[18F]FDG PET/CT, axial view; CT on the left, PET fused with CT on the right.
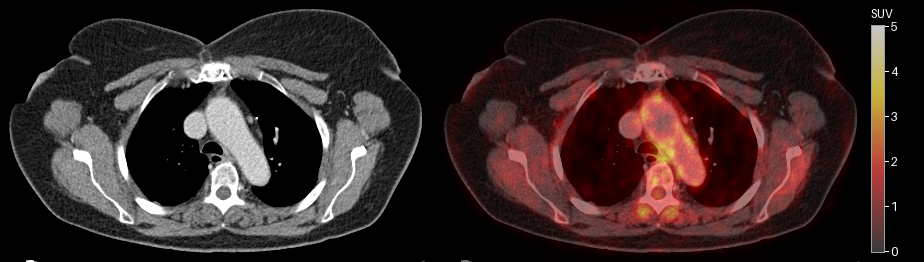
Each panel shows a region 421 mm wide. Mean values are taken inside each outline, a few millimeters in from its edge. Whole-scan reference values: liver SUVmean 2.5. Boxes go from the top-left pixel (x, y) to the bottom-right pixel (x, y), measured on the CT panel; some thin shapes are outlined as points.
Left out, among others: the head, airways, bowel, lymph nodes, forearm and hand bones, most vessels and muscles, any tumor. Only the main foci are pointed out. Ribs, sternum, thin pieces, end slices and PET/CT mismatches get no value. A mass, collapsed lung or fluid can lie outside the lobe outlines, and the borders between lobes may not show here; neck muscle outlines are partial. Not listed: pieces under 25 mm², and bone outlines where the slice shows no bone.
Chest.
Outlined structures:
- Lower lobe of the left lung: (270, 204) to (284, 206)
- Lower lobe of the right lung: (164, 188) to (198, 204)
- Upper lobe of the left lung: (231, 81) to (321, 204); mean SUV 0.6, well below the liver
- Upper lobe of the right lung: (127, 84) to (210, 203); mean SUV 0.5, well below the liver
- Aorta: (207, 98) to (269, 184); mean SUV 1.7, below the liver
- Left paraspinal muscles: (227, 207) to (261, 227); mean SUV 1.8
- Right paraspinal muscles: (185, 205) to (220, 226); mean SUV 1.8
- Left scapula: outline (360, 146) (364, 148) (365, 153) (356, 159) (352, 179) (336, 197) (331, 209) (331, 218) (324, 220) (333, 198) (351, 176) (351, 153) (353, 149)
- Right scapula: outline (75, 150) (89, 154) (95, 182) (129, 216) (130, 222) (120, 219) (117, 207) (92, 181) (89, 167) (74, 157)
- Sternum: (197, 62) to (235, 83)
- Vertebra: (204, 164) to (249, 212); mean SUV 2.2
- Right ribs: (140, 82) to (166, 111) and (119, 148) to (128, 178) and (136, 198) to (165, 214)
- Left ribs: (259, 73) to (287, 95) and (316, 116) to (327, 148) and (296, 181) to (324, 210)